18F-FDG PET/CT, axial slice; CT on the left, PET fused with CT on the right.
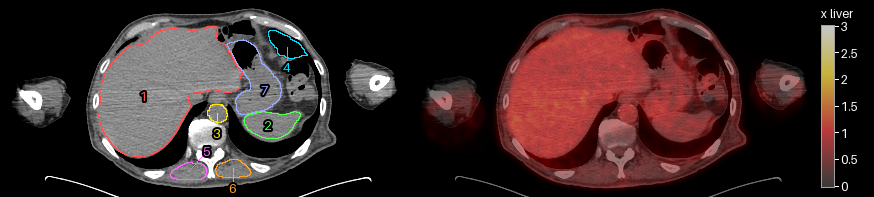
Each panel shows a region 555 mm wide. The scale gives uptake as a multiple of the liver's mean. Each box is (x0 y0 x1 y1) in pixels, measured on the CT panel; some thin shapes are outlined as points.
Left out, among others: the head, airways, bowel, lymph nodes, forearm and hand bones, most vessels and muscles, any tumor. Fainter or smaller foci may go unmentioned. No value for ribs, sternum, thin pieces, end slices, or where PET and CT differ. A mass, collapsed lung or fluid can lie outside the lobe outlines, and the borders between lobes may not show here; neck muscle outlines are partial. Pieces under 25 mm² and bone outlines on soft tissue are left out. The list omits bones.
Lower chest and upper abdomen.
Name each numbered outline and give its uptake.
1: liver, here 1.0 times the whole liver's mean
2: spleen, mean uptake 0.7 times the liver's
3: aorta, mean uptake 0.9 times the liver's
4: left upper lobe, mean uptake 0.2 times the liver's
5: right deep back muscles, mean uptake 0.5 times the liver's
6: left deep back muscles, mean uptake 0.4 times the liver's
7: stomach, mean uptake 0.7 times the liver's
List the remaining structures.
Left lower lobe: outline 302,56 309,56 319,80 318,110 311,132 300,145 287,154 258,158 244,153 229,136 227,105 235,114 237,122 250,136 271,144 298,134 305,121 315,112 318,103 315,76 311,66 300,57; mean uptake 0.3 times the liver's
Right lower lobe: outline 203,102 205,102 204,108 194,115 188,124 185,148 174,163 163,167 146,168 137,166 120,155 142,159 159,153 175,137 194,105; mean uptake 0.4 times the liver's
Inferior vena cava: (189 93 202 103); mean uptake 1.0 times the liver's